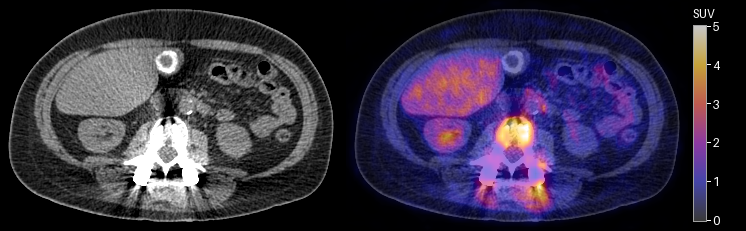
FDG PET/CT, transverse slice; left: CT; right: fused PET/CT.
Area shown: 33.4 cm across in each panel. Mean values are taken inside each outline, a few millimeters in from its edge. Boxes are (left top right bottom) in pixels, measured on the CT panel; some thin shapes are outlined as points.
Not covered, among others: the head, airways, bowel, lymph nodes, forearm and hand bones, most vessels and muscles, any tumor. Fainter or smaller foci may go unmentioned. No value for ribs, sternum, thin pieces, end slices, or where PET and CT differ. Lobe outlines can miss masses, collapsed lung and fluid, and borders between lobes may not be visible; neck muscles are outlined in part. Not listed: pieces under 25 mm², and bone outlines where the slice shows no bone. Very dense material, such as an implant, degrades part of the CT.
The slice passes through the abdomen.
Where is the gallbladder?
At (160 51 176 67).
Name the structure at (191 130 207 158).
Left psoas, SUVmean 0.9.
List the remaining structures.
Right kidney: (78 118 125 152)
Right psoas: (128 125 147 154); SUVmean 0.9
Liver: (55 47 157 115); SUVmean 2.2
Vertebra: (125 116 187 174) and (161 179 168 186); SUVmean 4.0
Left deep back muscles: (171 175 230 207); SUVmean 1.5 away from the focus
Right deep back muscles: (100 170 159 206); SUVmean 1.2
Aorta: (178 101 193 114)
Left kidney: (217 124 250 157)
Focal uptake at the edge of the left deep back muscles, at (191 184 195 193): peak SUV 4.7 in this picture.